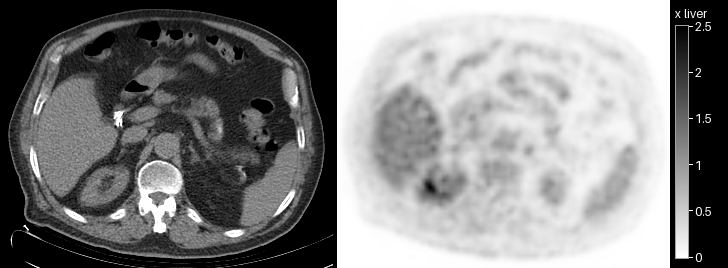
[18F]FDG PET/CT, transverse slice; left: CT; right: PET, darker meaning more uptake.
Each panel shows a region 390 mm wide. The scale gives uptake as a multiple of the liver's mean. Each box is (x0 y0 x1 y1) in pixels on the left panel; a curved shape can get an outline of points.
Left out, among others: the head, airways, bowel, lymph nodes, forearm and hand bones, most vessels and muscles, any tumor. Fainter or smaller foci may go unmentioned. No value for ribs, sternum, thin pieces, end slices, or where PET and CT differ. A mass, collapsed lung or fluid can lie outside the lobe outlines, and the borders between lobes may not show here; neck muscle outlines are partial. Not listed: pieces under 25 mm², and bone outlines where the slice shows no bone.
Abdomen.
The left adrenal gland is at (188 143 200 163). Right kidney (81 167 128 205): mean uptake 1.5 times the liver's. Liver, (36 77 118 196), here 1.1 times the whole liver's mean. Pancreas (190 96 222 144) and (232 149 258 162) and (152 90 174 104): mean uptake 0.6 times the liver's. The spleen is at (240 142 296 226), mean uptake 0.8 times the liver's. The stomach is at (134 65 174 93), mean uptake 0.3 times the liver's. Aorta (154 133 178 158): mean uptake 0.9 times the liver's. The inferior vena cava is at (122 126 146 142), mean uptake 0.9 times the liver's. Portal and splenic vein at outline 190,109 198,111 200,114 198,116 195,114 192,117 198,120 205,140 215,150 222,151 221,154 215,154 201,144 193,131 191,120 186,114 and (129 106 157 121). Left deep back muscles, (166 214 218 246), mean uptake 0.4 times the liver's. Right deep back muscles (96 214 151 240): mean uptake 0.5 times the liver's. Vertebrae (parts of two levels) at (138 161 180 215) and (146 203 169 232). Right ribs at (34 94 44 113) and (31 147 38 177) and (64 208 84 222) and (110 209 125 218). Left ribs at (298 128 303 148) and (275 190 294 214) and (187 208 201 222) and (225 230 243 236).
On PET there is increased uptake at (89 182 97 192), in or next to the right kidney (peak above 2.5 times the liver's mean, the top of the scale).